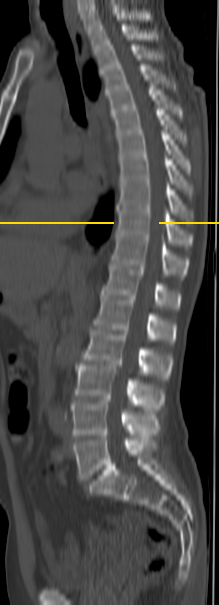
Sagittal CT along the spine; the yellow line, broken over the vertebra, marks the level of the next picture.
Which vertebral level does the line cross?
The line crosses the T10 vertebral body.
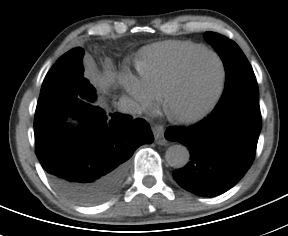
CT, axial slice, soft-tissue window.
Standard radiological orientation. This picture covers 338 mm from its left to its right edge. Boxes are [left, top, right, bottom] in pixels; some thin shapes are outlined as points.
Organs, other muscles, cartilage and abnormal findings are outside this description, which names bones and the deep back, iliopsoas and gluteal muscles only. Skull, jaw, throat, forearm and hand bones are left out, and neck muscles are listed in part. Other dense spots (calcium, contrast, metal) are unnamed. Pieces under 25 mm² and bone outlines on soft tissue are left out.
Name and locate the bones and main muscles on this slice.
Anatomy:
- Part of T9: [149, 206, 153, 210]
- T10 vertebra: [124, 148, 173, 201]
- Left 7th rib: [251, 62, 261, 83]
- Left 8th rib: [260, 101, 265, 119]
- Left 9th rib: [256, 136, 263, 156]
- Left 10th rib: outline 236,186 238,187 237,190 220,202 209,204 199,201 199,199 215,198
- Right 6th rib: [37, 64, 48, 85]
- Right 7th rib: [30, 99, 35, 115]
- Right 8th rib: [28, 129, 34, 146]
- Right 9th rib: [36, 164, 49, 189]
- Right 10th rib: outline 115,198 116,200 106,209 96,213 85,213 78,210 78,208 90,208 102,205
- Sternum: [132, 27, 153, 31]
- Left deep back muscles: [154, 196, 193, 212]
- Right deep back muscles: [114, 196, 146, 213]